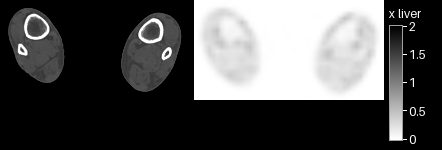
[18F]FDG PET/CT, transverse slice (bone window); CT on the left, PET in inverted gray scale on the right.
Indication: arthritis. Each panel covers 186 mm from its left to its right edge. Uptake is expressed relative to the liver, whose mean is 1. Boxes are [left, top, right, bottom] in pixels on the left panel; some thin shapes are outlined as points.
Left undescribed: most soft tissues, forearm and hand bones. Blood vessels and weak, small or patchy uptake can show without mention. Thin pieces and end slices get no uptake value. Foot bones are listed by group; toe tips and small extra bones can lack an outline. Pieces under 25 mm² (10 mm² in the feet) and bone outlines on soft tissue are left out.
The slice passes through the lower legs.
| Structure | Location | Uptake |
|---|---|---|
| left fibula | [162, 47, 172, 60] | - |
| right fibula | [18, 44, 27, 55] | - |
| left tibia | [137, 18, 164, 44] | mean uptake 0.1 times the liver's |
| right tibia | [24, 13, 49, 40] | mean uptake 0.1 times the liver's |